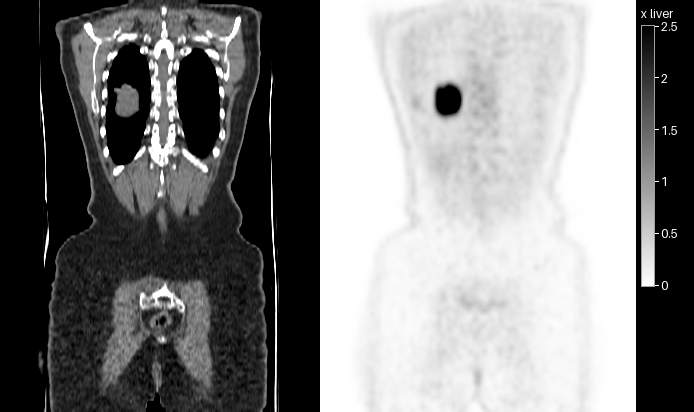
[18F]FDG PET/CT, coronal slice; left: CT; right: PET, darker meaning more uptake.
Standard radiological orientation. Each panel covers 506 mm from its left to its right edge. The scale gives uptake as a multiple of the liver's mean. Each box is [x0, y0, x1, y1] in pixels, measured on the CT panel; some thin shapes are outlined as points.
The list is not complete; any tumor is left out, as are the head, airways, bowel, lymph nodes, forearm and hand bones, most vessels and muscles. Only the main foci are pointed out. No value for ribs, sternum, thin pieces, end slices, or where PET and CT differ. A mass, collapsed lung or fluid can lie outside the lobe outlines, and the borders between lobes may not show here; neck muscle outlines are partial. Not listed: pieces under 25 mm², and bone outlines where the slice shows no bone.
The plane lies in the back part of the trunk.
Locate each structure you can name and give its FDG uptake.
Left lower lobe, [177, 50, 218, 155], mean uptake 0.3 times the liver's. Right lower lobe [106, 56, 149, 164]: mean uptake 0.4 times the liver's. The right upper lobe is at [111, 47, 142, 71]. Left deep back muscles [166, 159, 206, 211] and [167, 12, 184, 40] and [172, 281, 182, 292]: mean uptake 0.4 times the liver's. Right deep back muscles, [117, 159, 157, 211] and [142, 16, 160, 40] and [142, 278, 160, 292], mean uptake 0.4 times the liver's. Left gluteus maximus, [175, 287, 212, 389], mean uptake 0.3 times the liver's. Right gluteus maximus, [103, 284, 141, 383], mean uptake 0.3 times the liver's. The sacrum is at [139, 284, 184, 311]. Left scapula at outline 236,19 239,19 239,27 237,28 237,33 235,33 232,37 232,40 228,44 226,50 226,58 228,62 228,77 227,80 224,80 224,72 227,71 227,62 224,61 226,44 223,43 222,40 217,40 216,36 207,36 207,31 212,31 213,34 220,34 221,37 228,37 229,34 232,33 232,28 234,27. Right scapula: outline 85,25 91,25 91,30 95,37 109,37 115,31 119,31 114,40 105,40 104,43 100,43 94,56 94,93 98,111 94,111 92,108 93,56 96,44 87,33. Vertebrae (parts of 13 levels): [161, 6, 165, 15] and [162, 22, 165, 27] and [161, 31, 166, 40] and [144, 34, 150, 43] and [177, 37, 184, 43] and [155, 41, 173, 49] and [149, 50, 160, 58] and [166, 50, 179, 58] and [155, 62, 157, 77] and [169, 62, 171, 74] and [154, 81, 160, 93] and [167, 81, 172, 93] and [155, 97, 160, 108] and [166, 97, 173, 105] and [155, 112, 158, 121] and [169, 112, 172, 121] and [152, 125, 157, 143] and [169, 125, 175, 146] and [148, 137, 178, 164] and [150, 162, 152, 168] and [172, 165, 175, 168] and [160, 172, 162, 183] and [159, 190, 160, 196]. Right ribs: [119, 34, 135, 40] and [141, 47, 147, 52] and [108, 53, 116, 61] and [149, 59, 153, 68] and [103, 72, 107, 80] and [151, 78, 154, 83] and [102, 91, 106, 99] and [152, 91, 154, 102] and [101, 106, 105, 118] and [150, 109, 155, 118] and [144, 125, 150, 133] and [100, 128, 105, 136] and [103, 147, 108, 155] and [135, 147, 144, 158] and [114, 165, 122, 174]. Left ribs at [194, 37, 207, 43] and [180, 47, 190, 55] and [206, 50, 217, 58] and [173, 59, 178, 71] and [216, 69, 222, 77] and [171, 75, 175, 83] and [219, 87, 223, 99] and [172, 91, 176, 99] and [172, 106, 178, 118] and [220, 109, 223, 118] and [177, 128, 182, 133] and [219, 131, 224, 139] and [213, 147, 218, 155] and outline 183,150 187,150 191,156 195,156 196,159 203,162 203,164 206,165 206,171 202,171 201,168 197,168 196,164 189,161 189,159 183,155.
A focus of increased uptake lies in the right lung field, in or next to the right lower lobe, at [115, 84, 141, 114]; peak over 2.5 x liver, where the scale ends.